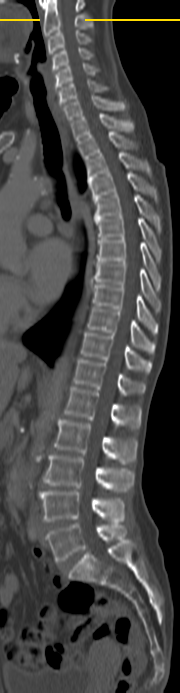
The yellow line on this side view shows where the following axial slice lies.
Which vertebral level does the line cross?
The line runs through the body of C2.
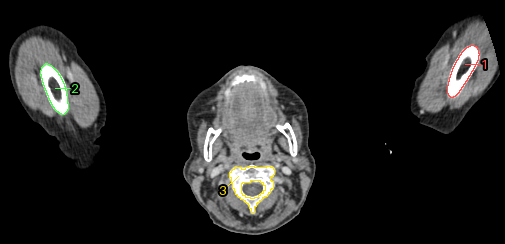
Transverse CT slice, soft-tissue window.
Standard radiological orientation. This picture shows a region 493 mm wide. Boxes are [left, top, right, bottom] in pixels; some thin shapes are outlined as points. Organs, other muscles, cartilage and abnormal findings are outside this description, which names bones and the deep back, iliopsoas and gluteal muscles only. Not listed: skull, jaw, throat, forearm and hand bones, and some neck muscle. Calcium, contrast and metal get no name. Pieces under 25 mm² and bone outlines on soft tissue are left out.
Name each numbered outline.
1: left humerus
2: right humerus
3: C2 vertebra